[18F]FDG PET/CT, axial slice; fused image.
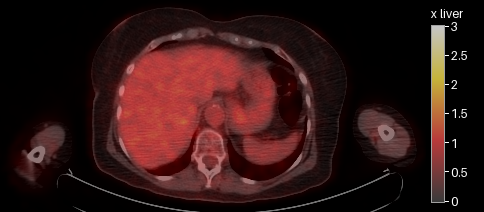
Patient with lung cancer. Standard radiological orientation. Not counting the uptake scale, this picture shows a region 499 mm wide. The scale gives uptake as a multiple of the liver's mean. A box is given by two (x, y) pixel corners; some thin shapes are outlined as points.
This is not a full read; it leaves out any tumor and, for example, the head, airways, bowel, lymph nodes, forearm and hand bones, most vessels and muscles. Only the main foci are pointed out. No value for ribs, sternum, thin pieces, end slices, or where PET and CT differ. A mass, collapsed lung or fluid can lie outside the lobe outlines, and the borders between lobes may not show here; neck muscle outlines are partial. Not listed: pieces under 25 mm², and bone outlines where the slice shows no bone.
Level of the lung bases and upper abdomen.
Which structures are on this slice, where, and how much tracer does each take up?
Liver (122, 47)-(245, 167): mean uptake on this slice 1.0 times the whole liver's mean. Left lower lobe: outline (229, 144) (239, 158) (256, 167) (281, 163) (290, 158) (301, 144) (301, 149) (290, 166) (277, 175) (251, 178) (233, 168) (230, 163). The right lower lobe is at outline (191, 147) (188, 162) (178, 171) (167, 175) (157, 175) (154, 172) (157, 169) (176, 163). Left upper lobe: (266, 49)-(285, 62). Spleen, (243, 133)-(297, 164), mean uptake 0.7 times the liver's. The stomach is at (227, 64)-(276, 134), mean uptake 0.8 times the liver's. Aorta, (205, 104)-(224, 126), mean uptake 0.9 times the liver's. The left deep back muscles are at (213, 173)-(252, 192), mean uptake 0.4 times the liver's. The right deep back muscles are at (171, 171)-(204, 189), mean uptake 0.4 times the liver's. Left humerus at (379, 125)-(393, 140). The right humerus is at (28, 146)-(44, 162). Vertebrae (parts of two levels), (194, 130)-(224, 168) and (199, 168)-(219, 187), mean uptake 0.7 times the liver's. Right ribs at (147, 42)-(153, 49) and (127, 64)-(133, 73) and (119, 85)-(123, 95) and (117, 106)-(120, 118) and (119, 138)-(127, 155) and (156, 176)-(172, 179). Left ribs: (277, 50)-(290, 61) and (299, 73)-(306, 84) and (306, 95)-(310, 106) and (307, 120)-(310, 133) and (289, 154)-(301, 169) and (242, 178)-(255, 183).